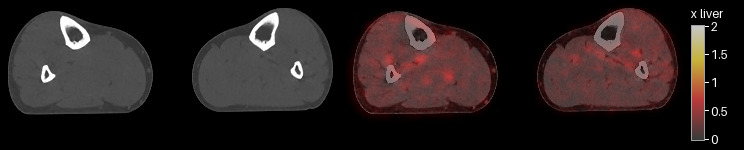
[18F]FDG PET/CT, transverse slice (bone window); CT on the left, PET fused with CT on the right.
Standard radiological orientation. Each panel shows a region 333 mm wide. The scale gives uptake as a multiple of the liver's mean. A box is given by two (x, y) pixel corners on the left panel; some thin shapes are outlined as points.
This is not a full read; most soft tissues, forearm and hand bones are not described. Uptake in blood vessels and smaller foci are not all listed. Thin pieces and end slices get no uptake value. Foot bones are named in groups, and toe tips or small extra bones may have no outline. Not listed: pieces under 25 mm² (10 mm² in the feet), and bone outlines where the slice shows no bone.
The slice passes through the lower legs.
[{"structure": "left fibula", "location": "(291, 61)-(304, 78)"}, {"structure": "right fibula", "location": "(41, 64)-(55, 83)"}, {"structure": "left tibia", "location": "(249, 12)-(279, 51)", "uptake": "mean uptake 0.1 times the liver's"}, {"structure": "right tibia", "location": "(59, 15)-(90, 49)", "uptake": "mean uptake 0.1 times the liver's"}]